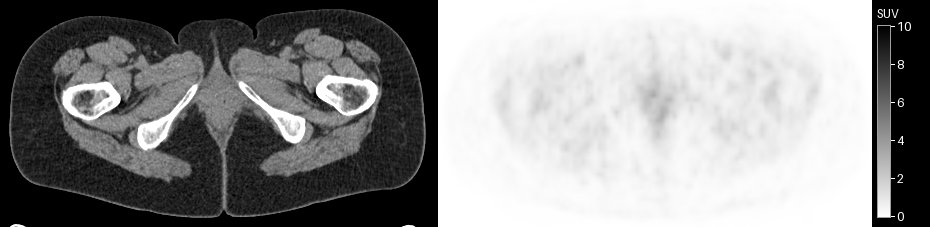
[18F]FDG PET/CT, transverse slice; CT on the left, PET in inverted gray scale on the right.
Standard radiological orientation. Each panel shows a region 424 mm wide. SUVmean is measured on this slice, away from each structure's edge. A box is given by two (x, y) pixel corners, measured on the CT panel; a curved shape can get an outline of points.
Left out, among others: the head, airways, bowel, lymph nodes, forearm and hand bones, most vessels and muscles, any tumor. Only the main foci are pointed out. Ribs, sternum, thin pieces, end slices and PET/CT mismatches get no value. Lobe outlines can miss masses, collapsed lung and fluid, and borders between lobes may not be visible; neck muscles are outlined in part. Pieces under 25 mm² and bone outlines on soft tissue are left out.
Pelvis.
Outlined structures:
Left gluteus maximus: (266, 121)-(367, 176); SUVmean 0.7
Right gluteus maximus: outline (72, 123) (103, 133) (129, 149) (176, 158) (187, 164) (187, 172) (180, 176) (160, 177) (118, 165) (78, 145) (69, 131); SUVmean 0.7
Left iliopsoas: (303, 61)-(327, 79); SUVmean 1.1
Right iliopsoas: (107, 69)-(128, 86); SUVmean 1.1
Left inferior pubic (ischiopubic) ramus and ischium: outline (240, 81) (274, 109) (302, 118) (305, 126) (302, 137) (297, 142) (284, 139) (277, 124) (241, 91); SUVmean 1.2
Right inferior pubic (ischiopubic) ramus and ischium: outline (194, 84) (196, 91) (171, 121) (167, 136) (153, 148) (144, 149) (138, 143) (138, 127) (168, 115); SUVmean 1.1
Left femur: (316, 75)-(376, 115); SUVmean 0.9
Right femur: (63, 82)-(119, 120); SUVmean 1.0